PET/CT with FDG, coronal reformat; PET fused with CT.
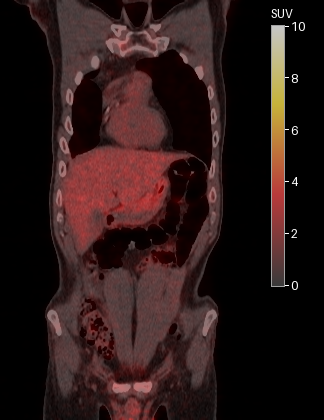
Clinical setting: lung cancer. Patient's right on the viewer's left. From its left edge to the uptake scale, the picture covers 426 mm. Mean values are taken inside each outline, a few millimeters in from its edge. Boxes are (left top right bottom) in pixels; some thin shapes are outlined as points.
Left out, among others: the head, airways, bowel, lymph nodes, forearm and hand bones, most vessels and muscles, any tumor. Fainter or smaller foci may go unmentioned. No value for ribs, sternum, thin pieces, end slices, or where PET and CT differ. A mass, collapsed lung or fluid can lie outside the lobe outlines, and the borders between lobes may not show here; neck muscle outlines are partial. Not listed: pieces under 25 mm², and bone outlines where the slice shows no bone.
The plane lies in the front part of the trunk.
| Structure | Location | Uptake |
|---|---|---|
| gallbladder | (95 214 103 228) | - |
| liver | (63 146 178 254) | SUVmean about 2.3 |
| left lower lobe | (184 146 209 166) | - |
| right lower lobe | (71 148 86 155) | - |
| right middle lobe | (70 90 101 149) | SUVmean about 0.3 |
| left upper lobe | (137 51 211 147) | SUVmean about 0.4 |
| right upper lobe | (79 81 97 89) and (88 73 93 78) | - |
| stomach | (114 176 169 222) | SUVmean about 2.4 |
| myocardium | outline 145,107 154,107 164,112 169,126 169,130 163,140 154,145 145,143 137,132 137,114 | SUVmean about 1.2 |
| left ventricle | (143 112 163 141) | SUVmean about 1.4 |
| right ventricle | (106 79 150 147) | SUVmean about 1.5 |
| pulmonary artery | (135 73 150 87) | - |
| left iliopsoas | (188 328 198 366) | - |
| right iliopsoas | (64 334 78 372) | - |
| left ilium | (202 309 216 335) | SUVmean about 0.8 |
| left pubic bone near the pubic tubercle | (135 382 150 391) | SUVmean about 1.9 |
| right ilium | (47 309 61 335) | SUVmean about 0.9 |
| right pubic bone near the pubic tubercle | (112 382 128 391) | - |
| left clavicle | (151 24 159 31) | - |
| right clavicle | (111 24 125 36) | SUVmean about 1.1 |
| sternum | (120 32 155 53) | - |
| right ribs | (107 39 110 46) and (92 58 99 68) and (76 73 82 85) and (67 90 73 104) and (65 116 73 134) and (59 137 68 153) and (59 161 65 175) and (56 191 61 205) and (57 214 61 220) | - |
| left ribs | (163 37 167 48) and (179 54 185 63) and (195 69 201 80) and (207 86 211 100) and (210 111 214 123) and (212 131 217 145) and (210 161 213 175) and (209 171 211 177) and (208 187 214 201) | - |